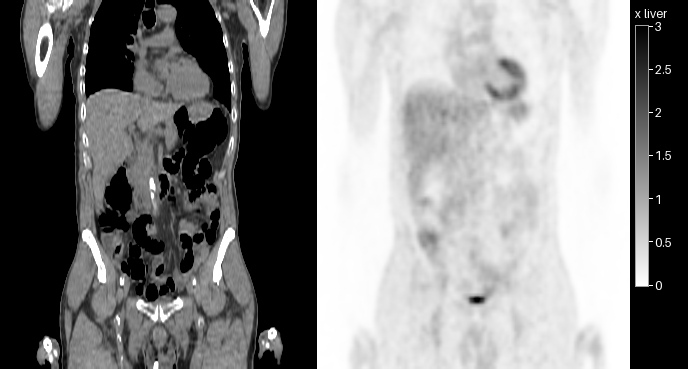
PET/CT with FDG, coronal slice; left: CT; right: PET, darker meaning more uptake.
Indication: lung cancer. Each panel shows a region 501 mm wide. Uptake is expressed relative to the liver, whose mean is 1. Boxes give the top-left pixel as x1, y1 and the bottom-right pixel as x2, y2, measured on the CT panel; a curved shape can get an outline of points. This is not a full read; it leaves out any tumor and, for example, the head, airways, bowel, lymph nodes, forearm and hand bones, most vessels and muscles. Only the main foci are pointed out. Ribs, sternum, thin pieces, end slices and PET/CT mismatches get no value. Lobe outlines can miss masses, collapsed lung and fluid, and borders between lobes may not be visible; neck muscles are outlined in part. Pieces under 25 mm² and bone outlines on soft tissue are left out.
The plane lies in the middle of the trunk.
| Structure | Location | Uptake |
|---|---|---|
| urinary bladder | x1=157 y1=297 x2=169 y2=302 | - |
| gallbladder | x1=105 y1=166 x2=117 y2=183 | - |
| liver | x1=86 y1=91 x2=179 y2=202 | here 1.0 times the whole liver's mean |
| left lower lobe | x1=216 y1=97 x2=229 y2=108 | - |
| right lower lobe | x1=86 y1=78 x2=131 y2=93 | - |
| right middle lobe | x1=86 y1=50 x2=134 y2=87 | mean uptake 0.2 times the liver's |
| left upper lobe | x1=158 y1=0 x2=229 y2=96 | mean uptake 0.2 times the liver's |
| right upper lobe | x1=88 y1=0 x2=144 y2=55 | mean uptake 0.2 times the liver's |
| pancreas | x1=129 y1=144 x2=153 y2=180 and x1=165 y1=125 x2=177 y2=146 | mean uptake 0.7 times the liver's |
| stomach | x1=186 y1=103 x2=212 y2=121 | mean uptake 1.0 times the liver's |
| myocardium | outline 181,59 194,59 194,62 200,66 209,78 210,90 202,99 174,99 173,96 167,93 167,84 175,94 184,94 185,97 194,97 195,94 202,94 205,90 205,81 202,75 198,74 192,65 181,65 | peak uptake 2.1 times the liver's mean |
| left atrium | x1=169 y1=56 x2=177 y2=74 | - |
| right atrium | x1=133 y1=63 x2=161 y2=96 | mean uptake 0.7 times the liver's |
| left ventricle | x1=167 y1=66 x2=204 y2=96 | mean uptake 1.0 times the liver's |
| aorta | x1=159 y1=6 x2=175 y2=18 and x1=150 y1=181 x2=154 y2=190 | mean uptake 0.6 times the liver's |
| left external iliac or femoral artery | x1=192 y1=278 x2=195 y2=284 | - |
| right external iliac or femoral artery | x1=120 y1=275 x2=123 y2=284 | - |
| left external iliac or femoral vein | x1=186 y1=281 x2=193 y2=299 | - |
| right external iliac or femoral vein | x1=124 y1=281 x2=128 y2=296 | - |
| portal and splenic vein | x1=128 y1=125 x2=134 y2=130 | - |
| pulmonary artery | x1=143 y1=28 x2=174 y2=46 | mean uptake 0.7 times the liver's |
| left gluteus medius | x1=230 y1=253 x2=245 y2=284 | mean uptake 0.3 times the liver's |
| right gluteus medius | x1=67 y1=253 x2=84 y2=296 | mean uptake 0.3 times the liver's |
| left gluteus minimus | x1=223 y1=247 x2=234 y2=290 | mean uptake 0.2 times the liver's |
| right gluteus minimus | x1=85 y1=244 x2=93 y2=280 | mean uptake 0.3 times the liver's |
| left iliopsoas | x1=198 y1=241 x2=221 y2=315 | mean uptake 0.3 times the liver's |
| right iliopsoas | x1=95 y1=250 x2=117 y2=321 | mean uptake 0.4 times the liver's |
| left ilium | outline 228,228 232,228 234,237 227,244 221,260 220,277 218,280 214,280 214,266 225,237 225,231 | mean uptake 0.4 times the liver's |
| left pubic bone | x1=159 y1=300 x2=182 y2=321 | mean uptake 0.6 times the liver's |
| right ilium | outline 86,228 90,231 95,241 104,266 105,280 99,280 98,266 91,247 83,240 82,235 | mean uptake 0.5 times the liver's |
| right pubic bone | x1=137 y1=300 x2=157 y2=321 | mean uptake 0.6 times the liver's |
| left humerus | x1=250 y1=0 x2=273 y2=37 | mean uptake 0.1 times the liver's |
| right humerus | x1=35 y1=22 x2=52 y2=74 and x1=45 y1=0 x2=62 y2=15 | mean uptake 0.2 times the liver's |
| right scapula | x1=61 y1=0 x2=74 y2=8 | - |
| right ribs | x1=89 y1=19 x2=93 y2=24 and x1=83 y1=44 x2=87 y2=52 and x1=80 y1=66 x2=85 y2=74 and x1=80 y1=81 x2=84 y2=93 and x1=81 y1=103 x2=85 y2=121 and x1=83 y1=134 x2=87 y2=146 and x1=83 y1=153 x2=87 y2=162 | - |
| left ribs | x1=216 y1=13 x2=220 y2=21 and x1=223 y1=34 x2=227 y2=46 and x1=229 y1=63 x2=232 y2=71 and x1=231 y1=84 x2=234 y2=93 and x1=232 y1=109 x2=235 y2=121 and x1=228 y1=138 x2=232 y2=152 | - |